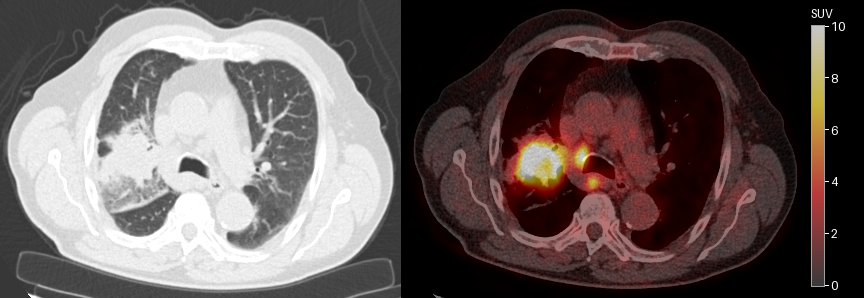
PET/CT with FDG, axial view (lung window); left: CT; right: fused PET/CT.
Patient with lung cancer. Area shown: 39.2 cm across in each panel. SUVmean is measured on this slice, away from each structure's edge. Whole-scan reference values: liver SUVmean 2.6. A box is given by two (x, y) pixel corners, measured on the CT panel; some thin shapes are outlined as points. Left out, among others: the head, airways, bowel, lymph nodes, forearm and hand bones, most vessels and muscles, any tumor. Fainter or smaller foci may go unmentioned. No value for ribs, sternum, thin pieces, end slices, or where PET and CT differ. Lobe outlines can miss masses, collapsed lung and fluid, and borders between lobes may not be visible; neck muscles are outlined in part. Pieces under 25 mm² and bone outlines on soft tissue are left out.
Chest.
Outlined structures:
- Left lower lobe: (227, 201)-(292, 249); SUVmean 0.8, well below the liver
- Right lower lobe: (110, 193)-(180, 235); SUVmean 0.8, well below the liver
- Left upper lobe: (224, 61)-(317, 215); SUVmean 0.6, well below the liver
- Right upper lobe: (96, 50)-(189, 157) and outline (161, 177) (178, 192) (170, 195) (163, 193) (166, 188) (158, 189) (152, 200) (154, 196) (150, 195) (147, 199) (141, 196) (139, 202) (129, 201) (112, 208) (112, 212) (105, 208) (101, 195) (104, 187) (110, 193) (124, 190) (119, 198) (128, 192) (139, 196) (154, 188) and (131, 122)-(145, 130); SUVmean 0.6, well below the liver
- Aorta: (171, 94)-(207, 135) and (216, 191)-(254, 230); SUVmean 1.7, below the liver
- Pulmonary artery: (207, 99)-(246, 178); SUVmean 1.9, below the liver
- Left deep back muscles: (190, 248)-(226, 272); SUVmean 1.0
- Right deep back muscles: (147, 244)-(180, 263); SUVmean 1.1
- Left scapula: outline (343, 189) (350, 191) (348, 200) (334, 207) (327, 227) (313, 244) (295, 258) (296, 253) (310, 244) (327, 223) (332, 203)
- Right scapula: outline (53, 149) (60, 154) (59, 172) (66, 182) (69, 195) (81, 205) (96, 233) (90, 229) (79, 207) (68, 198) (56, 168) (48, 160) (49, 153)
- Sternum: (202, 41)-(235, 58)
- Vertebrae (parts of two levels): (176, 194)-(209, 224) and outline (178, 219) (186, 221) (180, 227) (183, 240) (173, 238) (157, 249) (151, 249) (156, 242) (176, 229) and outline (196, 224) (203, 225) (201, 232) (217, 248) (223, 258) (221, 260) (215, 258) (198, 240) (193, 241) (198, 235) (198, 225) and (182, 244)-(195, 253)
- Right ribs: (147, 39)-(164, 48) and (85, 119)-(94, 164) and (86, 178)-(99, 210) and outline (171, 213) (173, 226) (164, 236) (155, 242) (149, 241) (146, 246) (127, 245) (115, 241) (108, 234) (112, 230) (143, 239) (159, 231) (167, 223)
- Left ribs: outline (322, 146) (325, 148) (322, 168) (315, 191) (311, 199) (309, 199) (309, 189) and (281, 216)-(303, 243) and outline (211, 220) (213, 231) (230, 248) (264, 253) (265, 257) (245, 261) (226, 257) (206, 233) (206, 226)
An area of increased uptake lies in the chest, right of the midline, next to the right upper lobe, covering (107, 135)-(185, 191); peak above SUV 10, the top of the scale. A focus of increased uptake lies in the chest, near the midline, next to the spine, at (181, 175)-(196, 190); peak SUV 7.2 in this picture.